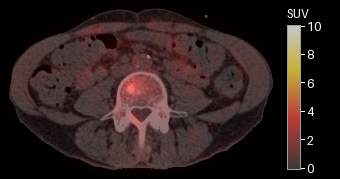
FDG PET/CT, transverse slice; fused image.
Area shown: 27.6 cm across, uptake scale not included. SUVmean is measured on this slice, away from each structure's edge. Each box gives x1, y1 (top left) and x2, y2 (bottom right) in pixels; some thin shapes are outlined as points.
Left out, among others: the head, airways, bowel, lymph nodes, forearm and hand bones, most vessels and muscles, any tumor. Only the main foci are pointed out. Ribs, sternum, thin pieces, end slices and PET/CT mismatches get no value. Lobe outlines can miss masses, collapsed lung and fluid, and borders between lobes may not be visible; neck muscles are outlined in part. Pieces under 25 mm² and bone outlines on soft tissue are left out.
The slice passes through the abdomen.
Aorta: x1=138 y1=55 x2=147 y2=65. Left common iliac artery: x1=146 y1=59 x2=151 y2=66. Inferior vena cava at x1=123 y1=66 x2=130 y2=71. Left deep back muscles x1=151 y1=123 x2=208 y2=166: SUVmean 0.6. Right deep back muscles x1=77 y1=126 x2=136 y2=165: SUVmean 0.6. Left psoas x1=169 y1=78 x2=205 y2=111: SUVmean 0.6. Right psoas x1=77 y1=79 x2=111 y2=114: SUVmean 0.5. The vertebrae (parts of two levels) are at x1=103 y1=72 x2=186 y2=144 and x1=150 y1=121 x2=158 y2=128, SUVmean 1.8.